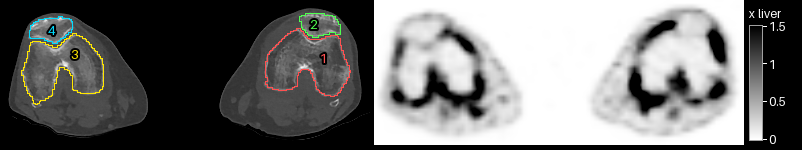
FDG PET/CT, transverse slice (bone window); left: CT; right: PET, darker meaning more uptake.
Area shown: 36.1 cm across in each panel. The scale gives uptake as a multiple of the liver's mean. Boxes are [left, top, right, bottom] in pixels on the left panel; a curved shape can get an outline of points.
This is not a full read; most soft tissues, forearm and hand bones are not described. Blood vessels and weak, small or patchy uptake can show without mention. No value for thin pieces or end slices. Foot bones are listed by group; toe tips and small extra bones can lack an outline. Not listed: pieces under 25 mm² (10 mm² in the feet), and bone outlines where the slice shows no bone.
At or near the knees.
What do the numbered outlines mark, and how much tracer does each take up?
1: left femur, mean uptake 0.1 times the liver's away from the focus
2: left patella, mean uptake 0.2 times the liver's
3: right femur, mean uptake 0.1 times the liver's away from the focus
4: right patella, mean uptake 0.2 times the liver's
A focus of increased uptake lies at the edge of the left femur, at [332, 26, 352, 65]; peak over 1.5 x liver, where the scale ends. Increased uptake in the left knee region, next to the left femur covers [254, 66, 353, 114] (peak over 1.5 x liver, where the scale ends). Focal uptake in the left knee region, next to the left femur, at [263, 20, 303, 52]: peak over 1.5 x liver, where the scale ends. A focus of increased uptake lies at the edge of the right femur, at [65, 27, 105, 60]; peak over 1.5 x liver, where the scale ends. An area of increased uptake lies in the right knee region, next to the right femur, covering [16, 66, 111, 118]; peak over 1.5 x liver, where the scale ends. There is a focus of increased uptake in the right knee region, next to the right femur (peak uptake 1.2 times the liver's mean), at [19, 39, 31, 66]. A blood vessel, other physiologic uptake, inflammation or a lesion can look like this.